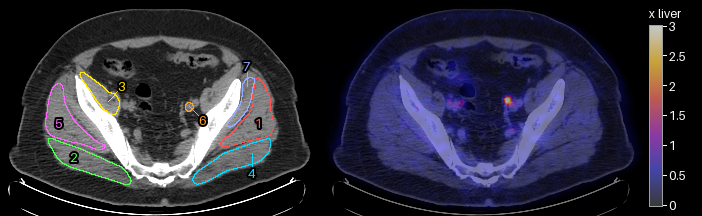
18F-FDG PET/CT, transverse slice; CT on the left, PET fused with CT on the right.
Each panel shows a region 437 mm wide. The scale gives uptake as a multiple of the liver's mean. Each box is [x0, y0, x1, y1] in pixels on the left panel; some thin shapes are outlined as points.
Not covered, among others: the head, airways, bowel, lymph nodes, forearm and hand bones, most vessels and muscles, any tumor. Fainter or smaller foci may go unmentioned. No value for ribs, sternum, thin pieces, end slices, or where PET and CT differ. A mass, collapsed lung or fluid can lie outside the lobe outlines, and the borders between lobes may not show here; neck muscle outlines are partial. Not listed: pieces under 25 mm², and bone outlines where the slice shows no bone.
Pelvic level.
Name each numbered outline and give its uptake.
1: left gluteus medius, mean uptake 0.3 times the liver's
2: right gluteus maximus, mean uptake 0.3 times the liver's
3: right iliopsoas, mean uptake 0.4 times the liver's
4: left gluteus maximus, mean uptake 0.3 times the liver's
5: right gluteus medius, mean uptake 0.4 times the liver's
6: left iliac vein
7: left gluteus minimus, mean uptake 0.3 times the liver's
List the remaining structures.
Left iliac artery: [192, 99, 198, 106]
Right iliac artery: [123, 101, 127, 108]
Right iliac vein: [128, 103, 133, 110]
Right gluteus minimus: outline 66,77 71,78 75,98 96,127 98,135 90,132 68,105 64,95; mean uptake 0.5 times the liver's
Left iliopsoas: [199, 66, 239, 110]; mean uptake 0.4 times the liver's
Left ilium: outline 236,79 240,82 238,103 211,140 201,160 196,164 194,148 204,117 222,101; mean uptake 0.5 times the liver's
Right ilium: outline 76,76 84,84 95,103 114,118 127,150 125,163 120,161 99,128 81,107 76,88; mean uptake 0.5 times the liver's
Sacrum: outline 127,145 134,159 145,167 152,167 155,164 167,164 173,167 183,162 191,152 195,166 187,177 176,174 164,186 151,181 146,176 137,178 128,168; mean uptake 0.5 times the liver's
Further areas of uptake in the abdomen or pelvis: [180, 97, 186, 103]; peak above 3 times the liver's mean, the top of the scale.